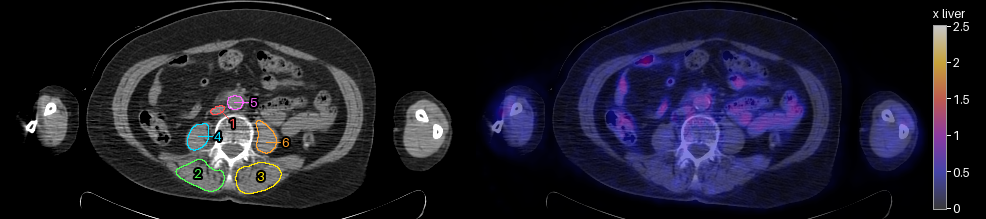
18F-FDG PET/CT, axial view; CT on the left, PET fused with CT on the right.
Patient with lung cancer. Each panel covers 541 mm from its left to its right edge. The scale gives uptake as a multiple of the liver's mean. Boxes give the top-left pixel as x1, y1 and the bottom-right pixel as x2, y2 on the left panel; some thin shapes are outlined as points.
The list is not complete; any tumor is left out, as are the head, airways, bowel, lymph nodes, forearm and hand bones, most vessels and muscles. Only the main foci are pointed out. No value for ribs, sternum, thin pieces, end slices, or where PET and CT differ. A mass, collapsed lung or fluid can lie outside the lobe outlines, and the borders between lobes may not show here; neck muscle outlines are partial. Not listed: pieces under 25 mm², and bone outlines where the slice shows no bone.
Abdominal level.
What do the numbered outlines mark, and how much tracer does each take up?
1: inferior vena cava
2: right deep back muscles, mean uptake 0.3 times the liver's
3: left deep back muscles, mean uptake 0.3 times the liver's
4: right psoas, mean uptake 0.4 times the liver's
5: aorta
6: left psoas, mean uptake 0.3 times the liver's
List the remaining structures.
Vertebra: x1=205 y1=115 x2=266 y2=169; mean uptake 0.5 times the liver's